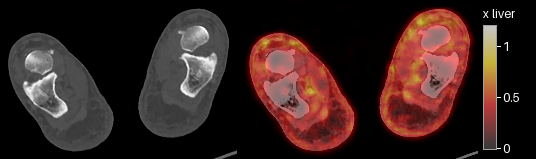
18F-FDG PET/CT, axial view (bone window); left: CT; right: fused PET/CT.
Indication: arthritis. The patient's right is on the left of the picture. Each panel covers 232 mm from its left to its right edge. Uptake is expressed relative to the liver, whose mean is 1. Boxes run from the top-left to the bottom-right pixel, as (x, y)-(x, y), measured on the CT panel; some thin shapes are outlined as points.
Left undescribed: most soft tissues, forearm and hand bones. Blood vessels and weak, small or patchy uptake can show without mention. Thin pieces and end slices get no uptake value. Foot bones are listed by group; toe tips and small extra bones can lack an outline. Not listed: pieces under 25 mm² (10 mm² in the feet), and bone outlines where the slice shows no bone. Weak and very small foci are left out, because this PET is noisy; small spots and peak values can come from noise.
Ankle or foot level.
[{"structure": "left tarsal bones", "location": "(177, 23)-(217, 97)", "uptake": "about 0.2 x liver"}, {"structure": "right tarsal bones", "location": "(22, 48)-(68, 119)", "uptake": "about 0.2 x liver"}]